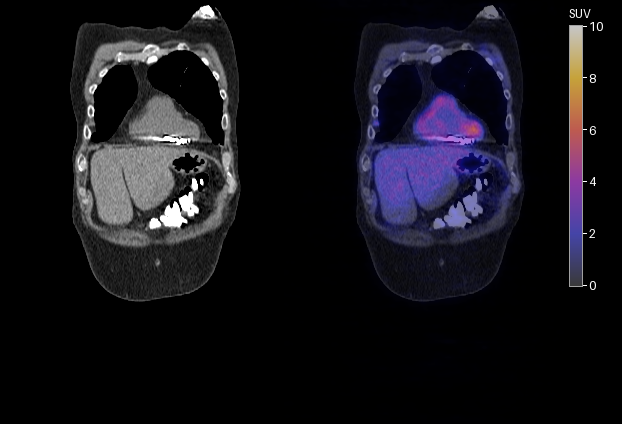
18F-FDG PET/CT, coronal slice; left: CT; right: fused PET/CT.
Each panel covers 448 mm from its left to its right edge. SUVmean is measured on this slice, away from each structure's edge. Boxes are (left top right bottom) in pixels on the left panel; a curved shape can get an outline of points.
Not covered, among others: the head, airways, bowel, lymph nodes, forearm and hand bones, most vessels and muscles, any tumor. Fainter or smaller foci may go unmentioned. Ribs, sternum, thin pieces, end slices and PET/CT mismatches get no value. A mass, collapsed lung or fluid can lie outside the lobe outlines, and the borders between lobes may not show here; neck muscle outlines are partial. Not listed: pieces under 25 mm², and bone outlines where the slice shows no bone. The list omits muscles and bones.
The plane lies in the front part of the trunk.
On this slice:
Liver: (90 146 184 224); mean SUV 2.2
Middle lobe of the right lung: (92 103 131 142); mean SUV 0.3
Upper lobe of the left lung: (149 53 222 143); mean SUV 0.3
Upper lobe of the right lung: (94 66 135 106); mean SUV 0.3
Stomach with its contents: (169 152 205 173); mean SUV 1.6
Heart muscle: (180 118 201 138); SUV up to 5.8 here
Right ventricle: (130 96 190 143); mean SUV 2.9